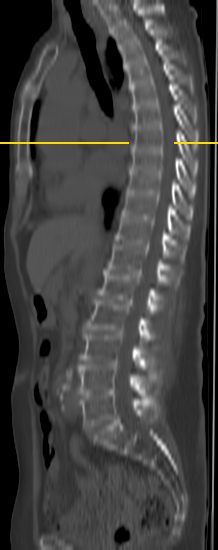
The yellow line on this side view shows where the following axial slice lies.
The slice is at T7.
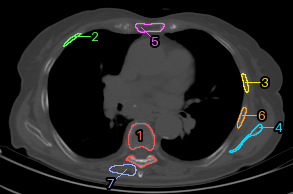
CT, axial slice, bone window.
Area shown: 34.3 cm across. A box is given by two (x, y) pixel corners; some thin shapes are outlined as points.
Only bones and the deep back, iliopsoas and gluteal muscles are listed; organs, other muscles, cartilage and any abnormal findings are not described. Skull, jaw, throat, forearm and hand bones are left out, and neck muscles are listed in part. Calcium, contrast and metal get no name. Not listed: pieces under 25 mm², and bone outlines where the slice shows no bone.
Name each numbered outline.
1: T7
2: right rib 4
3: left rib 5
4: left scapula
5: sternum
6: left rib 6
7: right paraspinal muscles
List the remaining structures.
Part of T6: (138, 170)-(141, 176)
Left rib 4: (216, 37)-(233, 53)
Left rib 7: (200, 142)-(227, 166)
Right rib 5: (44, 59)-(53, 74)
Right rib 6: (41, 91)-(47, 112)
Right rib 7: (53, 132)-(76, 161)
Right scapula: (25, 122)-(51, 145)
Left paraspinal muscles: (146, 165)-(175, 176)